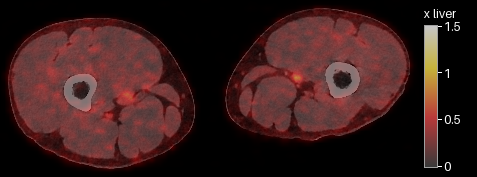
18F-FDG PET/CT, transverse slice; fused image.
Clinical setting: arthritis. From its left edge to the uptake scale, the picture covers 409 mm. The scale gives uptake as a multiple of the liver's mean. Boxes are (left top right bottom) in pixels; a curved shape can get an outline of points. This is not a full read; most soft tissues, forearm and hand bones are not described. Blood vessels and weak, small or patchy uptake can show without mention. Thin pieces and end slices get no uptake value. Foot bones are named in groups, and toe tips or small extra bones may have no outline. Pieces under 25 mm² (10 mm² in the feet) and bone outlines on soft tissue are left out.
The slice passes through the thighs.
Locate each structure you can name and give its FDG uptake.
The left femur is at (326 61 360 97), mean uptake 0.1 times the liver's. The right femur is at (63 72 96 111), mean uptake 0.1 times the liver's.